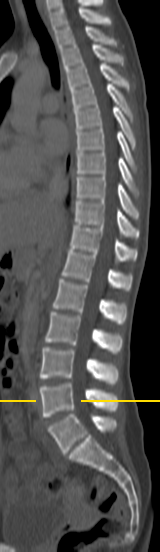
Sagittal CT along the spine; the yellow line, broken over the vertebra, marks the level of the next picture.
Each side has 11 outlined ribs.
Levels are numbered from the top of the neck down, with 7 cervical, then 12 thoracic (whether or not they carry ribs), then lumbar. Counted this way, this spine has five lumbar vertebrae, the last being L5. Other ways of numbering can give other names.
The line crosses the L4 vertebral body.
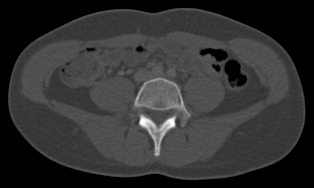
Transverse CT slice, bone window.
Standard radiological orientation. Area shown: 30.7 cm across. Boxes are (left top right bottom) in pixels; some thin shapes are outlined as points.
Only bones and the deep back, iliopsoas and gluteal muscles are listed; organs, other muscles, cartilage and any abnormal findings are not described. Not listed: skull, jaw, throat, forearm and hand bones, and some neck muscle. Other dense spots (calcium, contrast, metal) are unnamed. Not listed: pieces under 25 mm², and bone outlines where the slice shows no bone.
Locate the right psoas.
At (91 77 134 110).
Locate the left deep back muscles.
At (164 123 226 164).
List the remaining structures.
L4 vertebra: (135 78 189 122) and outline 141,115 149,118 158,128 168,118 174,118 175,127 170,128 161,138 157,156 155,141 139,125
Right deep back muscles: (87 121 150 162)
Left psoas: (185 77 221 110)